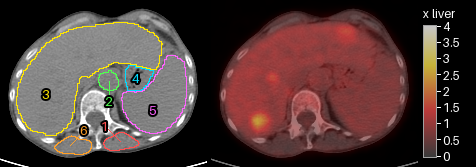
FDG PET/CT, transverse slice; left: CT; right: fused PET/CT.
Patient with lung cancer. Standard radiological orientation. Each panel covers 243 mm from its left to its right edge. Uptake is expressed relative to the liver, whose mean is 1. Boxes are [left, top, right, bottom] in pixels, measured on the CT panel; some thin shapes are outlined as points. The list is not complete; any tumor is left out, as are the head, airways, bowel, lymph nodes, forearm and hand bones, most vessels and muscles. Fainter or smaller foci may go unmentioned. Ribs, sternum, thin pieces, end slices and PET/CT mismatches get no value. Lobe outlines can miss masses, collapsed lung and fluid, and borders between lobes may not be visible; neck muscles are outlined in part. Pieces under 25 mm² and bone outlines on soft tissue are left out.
Abdomen.
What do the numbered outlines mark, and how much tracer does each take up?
1: left deep back muscles, mean uptake 0.3 times the liver's
2: aorta, mean uptake 0.8 times the liver's
3: liver, here 1.0 times the whole liver's mean outside the focus
4: stomach, mean uptake 0.8 times the liver's
5: spleen, mean uptake 0.7 times the liver's
6: right deep back muscles, mean uptake 0.3 times the liver's
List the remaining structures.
Inferior vena cava: [80, 77, 88, 83]
Vertebrae (parts of two levels): outline 90,91 103,93 108,101 108,115 111,120 128,128 117,127 110,134 100,125 105,120 105,115 99,110 90,111 84,117 89,126 80,138 78,125 81,121 81,100 and [95, 129, 106, 148]; mean uptake 0.9 times the liver's
Right ribs: [26, 49, 36, 59] and [17, 70, 21, 77] and [10, 89, 13, 100] and [17, 118, 24, 129] and [42, 138, 53, 142]
Left ribs: [185, 56, 191, 67] and [188, 74, 192, 84] and [189, 92, 193, 102] and [177, 112, 185, 125] and [133, 132, 141, 135] and [149, 134, 161, 140]
Focal uptake in the liver, at [42, 116, 52, 126]: peak uptake 2.6 times the liver's mean.